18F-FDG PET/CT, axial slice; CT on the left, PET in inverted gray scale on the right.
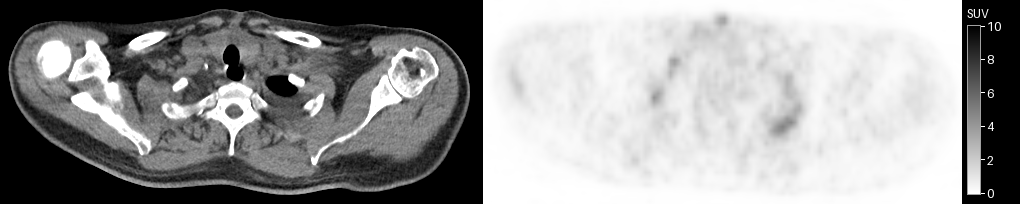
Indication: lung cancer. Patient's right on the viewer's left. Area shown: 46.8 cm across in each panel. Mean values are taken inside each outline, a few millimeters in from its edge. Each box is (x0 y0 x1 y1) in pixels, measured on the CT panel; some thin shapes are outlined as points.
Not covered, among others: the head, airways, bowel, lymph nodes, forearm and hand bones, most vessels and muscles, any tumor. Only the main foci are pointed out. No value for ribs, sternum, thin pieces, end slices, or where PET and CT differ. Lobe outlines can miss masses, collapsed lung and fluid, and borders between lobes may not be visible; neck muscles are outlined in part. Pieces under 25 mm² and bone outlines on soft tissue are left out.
Level of the thoracic inlet.
[{"structure": "left upper lobe", "location": "(268 77 294 96)"}, {"structure": "left thyroid lobe", "location": "(231 35 259 63)", "uptake": "SUVmean 1.6"}, {"structure": "right thyroid lobe", "location": "(209 35 230 57)", "uptake": "SUVmean 1.5"}, {"structure": "left deep back muscles", "location": "(238 124 268 156)", "uptake": "SUVmean 1.0"}, {"structure": "right deep back muscles", "location": "(194 121 227 151)", "uptake": "SUVmean 1.0"}, {"structure": "left clavicle", "location": "(274 31 320 47)", "uptake": "SUVmean 0.8"}, {"structure": "right clavicle", "location": "(129 32 166 50)", "uptake": "SUVmean 0.5"}, {"structure": "left humerus", "location": "(387 47 437 97)", "uptake": "SUVmean 0.4"}, {"structure": "right humerus", "location": "(36 39 72 79)", "uptake": "SUVmean 0.6"}, {"structure": "left scapula", "location": "outline 385,74 401,99 378,111 354,135 330,144 313,163 312,156 319,148 351,132 364,120 371,91", "uptake": "SUVmean 0.8"}, {"structure": "right scapula", "location": "outline 89,40 97,44 105,57 108,67 106,81 118,83 122,108 118,103 113,104 114,108 149,139 147,151 140,153 130,140 72,102 72,95 94,92 99,88 96,79 68,79 74,62 86,54", "uptake": "SUVmean 0.8"}, {"structure": "vertebrae (parts of two levels)", "location": "(218 81 251 96) and outline 232,98 250,101 259,119 255,117 237,130 231,154 228,127 221,120 205,119 202,115 213,109 218,100", "uptake": "SUVmean 1.1"}, {"structure": "right ribs", "location": "(174 78 187 91) and (197 92 217 108) and (163 104 190 117)"}, {"structure": "left ribs", "location": "(289 75 304 86) and (252 94 266 107) and (305 95 322 116)"}]
A focus of increased uptake lies in the lower neck or upper chest, left of the midline, next to a left rib, at (286 110 315 137); peak SUV 4.8 in this picture. A focus of increased uptake lies in the lower neck or upper chest, right of the midline, next to a right rib, at (168 89 179 103); peak SUV 4.1 in this picture. A focus of increased uptake lies in the lower neck or upper chest, right of the midline, at (186 57 196 76); peak SUV 3.7 in this picture. Focal uptake in the lower neck or upper chest, near the midline, at (233 16 243 26): peak SUV 3.5 in this picture. There is a focus of increased uptake in the lower neck or upper chest, left of the midline, next to a left rib (peak SUV 2.9 in this picture), at (302 76 308 97).